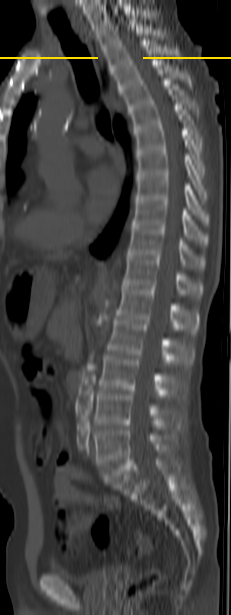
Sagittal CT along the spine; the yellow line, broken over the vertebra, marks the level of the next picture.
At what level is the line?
The line crosses the T3 vertebral body.
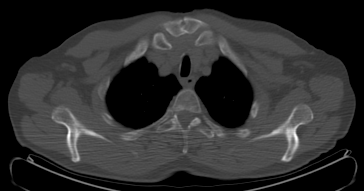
CT, axial slice, bone window.
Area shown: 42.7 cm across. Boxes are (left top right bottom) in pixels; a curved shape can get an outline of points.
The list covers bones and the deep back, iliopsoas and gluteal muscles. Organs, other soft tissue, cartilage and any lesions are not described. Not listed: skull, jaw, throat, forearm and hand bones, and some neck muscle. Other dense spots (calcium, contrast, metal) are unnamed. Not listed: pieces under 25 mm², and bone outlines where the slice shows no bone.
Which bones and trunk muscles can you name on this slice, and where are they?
Labeled structures:
T3 vertebra: (173 89 199 112) and (182 130 187 137)
Part of T4: (157 115 180 132) and (199 127 212 137) and (188 118 199 127)
Left 1st rib: outline 224,43 243,66 246,71 245,74 222,52 219,46
Left 2nd rib: (250 102 258 117)
Left 3rd rib: (236 129 249 136)
Left 4th rib: (206 119 223 136)
Right 1st rib: (125 43 146 65)
Right 2nd rib: (98 81 108 99)
Right 3rd rib: (103 114 112 124)
Right 4th rib: (122 124 153 139) and (156 109 172 125)
Sternum: (162 17 206 36)
Left clavicle: (195 29 216 45)
Right clavicle: (150 32 171 49)
Left scapula: outline 298,104 308,106 312,118 296,129 300,145 292,158 282,160 287,146 285,138 281,135 260,137 269,134
Right scapula: outline 60,105 68,107 85,125 106,139 81,136 77,141 80,158 78,161 71,158 66,146 67,128 54,121 51,116 53,110
Left deep back muscles: (190 131 212 152)
Right deep back muscles: (152 131 180 153)